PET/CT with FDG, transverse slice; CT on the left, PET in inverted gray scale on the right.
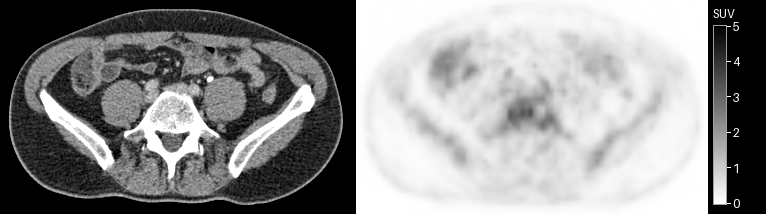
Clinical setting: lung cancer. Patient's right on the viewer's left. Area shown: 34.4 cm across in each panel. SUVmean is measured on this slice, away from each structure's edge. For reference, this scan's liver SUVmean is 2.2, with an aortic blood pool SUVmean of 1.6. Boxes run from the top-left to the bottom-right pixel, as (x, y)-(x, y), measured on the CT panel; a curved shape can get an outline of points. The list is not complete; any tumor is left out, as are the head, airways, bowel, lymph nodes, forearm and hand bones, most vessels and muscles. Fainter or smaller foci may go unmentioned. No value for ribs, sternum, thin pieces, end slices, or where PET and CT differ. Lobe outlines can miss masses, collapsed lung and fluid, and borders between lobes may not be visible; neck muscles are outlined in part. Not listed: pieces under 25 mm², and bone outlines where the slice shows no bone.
Level of the iliac crests.
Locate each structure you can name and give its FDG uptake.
The left iliac artery is at (189, 83)-(200, 96). Right iliac artery: (144, 79)-(157, 91). The left iliac vein is at (166, 83)-(190, 94). Right iliac vein at (144, 91)-(156, 102). The left deep back muscles are at (178, 159)-(223, 193), SUVmean about 0.6. Right deep back muscles, (117, 149)-(165, 191), SUVmean about 0.6. The left gluteus medius is at outline (295, 117) (302, 119) (302, 127) (293, 141) (267, 162) (247, 167) (254, 152), SUVmean about 0.6. Right gluteus medius: outline (57, 125) (65, 128) (82, 142) (91, 152) (91, 158) (84, 158) (70, 148) (55, 133) (54, 128). Left psoas, (203, 79)-(243, 121), SUVmean about 0.7. Right psoas, (101, 80)-(142, 124), SUVmean about 0.7. Left ilium outline (304, 83) (310, 85) (314, 97) (310, 110) (301, 111) (269, 134) (251, 152) (234, 178) (227, 165) (235, 146) (247, 135) (276, 119): SUVmean about 1.3. Right ilium, outline (41, 89) (45, 89) (67, 114) (99, 135) (110, 149) (114, 160) (111, 167) (104, 170) (94, 152) (76, 134) (50, 118) (41, 101), SUVmean about 1.3. Vertebra, outline (164, 92) (190, 99) (206, 127) (217, 134) (216, 138) (211, 136) (208, 139) (198, 136) (197, 151) (184, 153) (174, 163) (170, 178) (166, 160) (147, 147) (146, 136) (137, 141) (124, 136) (124, 132) (140, 124), SUVmean about 2.2.